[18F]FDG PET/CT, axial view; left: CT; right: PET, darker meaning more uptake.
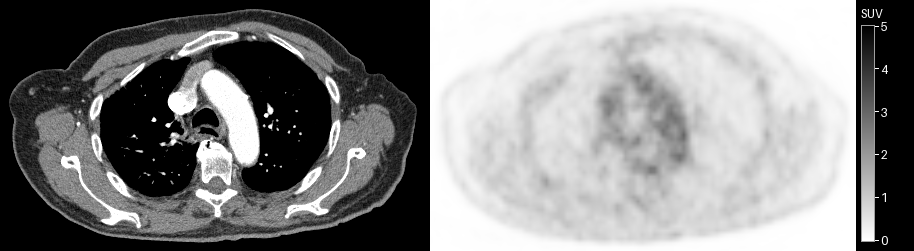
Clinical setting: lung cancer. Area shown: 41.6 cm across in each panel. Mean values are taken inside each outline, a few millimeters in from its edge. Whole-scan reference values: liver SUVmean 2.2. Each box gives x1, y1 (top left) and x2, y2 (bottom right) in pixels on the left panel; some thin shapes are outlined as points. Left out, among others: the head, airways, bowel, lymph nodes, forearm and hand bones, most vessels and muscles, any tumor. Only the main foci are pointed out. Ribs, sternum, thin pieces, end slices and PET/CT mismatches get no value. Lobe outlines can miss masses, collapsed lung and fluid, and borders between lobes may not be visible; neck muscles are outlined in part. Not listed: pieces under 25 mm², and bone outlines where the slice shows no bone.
The slice passes through the chest.
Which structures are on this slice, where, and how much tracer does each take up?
[{"structure": "left lower lobe", "location": "x1=242 y1=146 x2=318 y2=191", "uptake": "SUVmean 0.7, well below the liver"}, {"structure": "left upper lobe", "location": "x1=214 y1=42 x2=330 y2=154", "uptake": "SUVmean 0.6, well below the liver"}, {"structure": "right upper lobe", "location": "x1=100 y1=57 x2=198 y2=196", "uptake": "SUVmean 0.8, well below the liver"}, {"structure": "aorta", "location": "x1=202 y1=71 x2=259 y2=165", "uptake": "SUVmean 2.2, similar to the liver"}, {"structure": "left deep back muscles", "location": "x1=223 y1=197 x2=253 y2=216", "uptake": "SUVmean 0.9"}, {"structure": "right deep back muscles", "location": "x1=182 y1=199 x2=211 y2=218", "uptake": "SUVmean 1.0"}, {"structure": "left scapula", "location": "outline 352,148 361,148 364,155 349,161 343,180 320,201 320,206 326,211 314,213 298,210 287,216 289,206 315,200 342,178 347,166 347,154"}, {"structure": "right scapula", "location": "outline 64,156 77,157 82,180 97,198 116,209 135,213 139,225 130,220 105,222 108,210 84,188 75,169 63,166 61,160"}, {"structure": "sternum", "location": "x1=184 y1=30 x2=237 y2=53"}, {"structure": "vertebrae (parts of two levels)", "location": "x1=197 y1=142 x2=231 y2=182 and x1=211 y1=143 x2=222 y2=148 and outline 199,189 208,192 211,196 221,196 226,189 231,189 236,193 219,206 219,215 216,216 216,208 196,195", "uptake": "SUVmean 2.0"}, {"structure": "right ribs", "location": "x1=122 y1=63 x2=144 y2=84 and x1=91 y1=94 x2=102 y2=118 and x1=92 y1=134 x2=101 y2=159 and x1=106 y1=171 x2=128 y2=195"}, {"structure": "left ribs", "location": "x1=269 y1=34 x2=301 y2=56 and x1=325 y1=75 x2=338 y2=101 and x1=329 y1=120 x2=339 y2=153 and x1=297 y1=166 x2=321 y2=191"}]